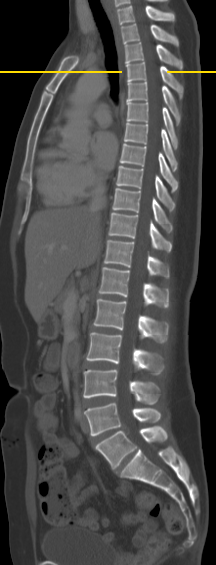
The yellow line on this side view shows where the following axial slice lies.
The line runs through the body of T4.
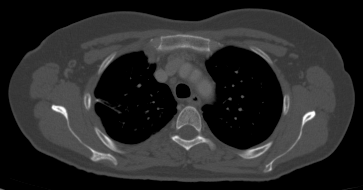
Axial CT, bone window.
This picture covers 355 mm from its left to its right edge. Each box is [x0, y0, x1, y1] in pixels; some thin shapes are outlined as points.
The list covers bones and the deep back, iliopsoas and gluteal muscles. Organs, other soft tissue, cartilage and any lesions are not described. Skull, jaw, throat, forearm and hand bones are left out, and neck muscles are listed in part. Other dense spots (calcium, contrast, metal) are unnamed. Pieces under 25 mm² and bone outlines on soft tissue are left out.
T4 vertebra: [177, 106, 200, 131] and [172, 135, 214, 149]. Left 2nd rib: [251, 47, 271, 63]. The left 3rd rib is at [285, 95, 288, 112]. Left 4th rib: [240, 141, 271, 159]. The right 2nd rib is at [98, 53, 114, 72]. Right 3rd rib: [84, 93, 90, 108]. Right 4th rib: [95, 127, 120, 152]. Sternum: [159, 34, 210, 52]. Left scapula: outline 311,110 315,114 304,124 296,143 273,162 270,170 265,171 265,166 275,157 285,152 295,141 300,131 303,115. The right scapula is at outline 54,104 66,109 71,129 85,144 98,151 110,153 116,162 108,159 93,160 90,151 70,131 65,118 52,109 51,106. Left deep back muscles at [191, 146, 219, 163]. The right deep back muscles are at [152, 143, 183, 162].